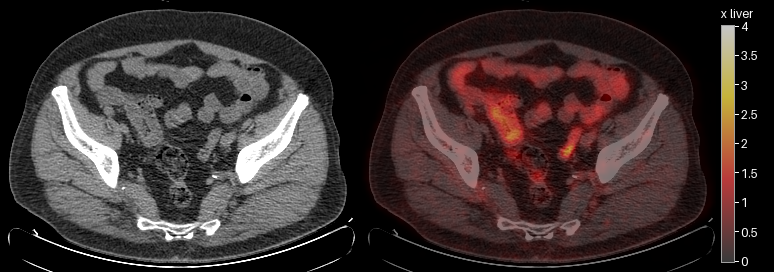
[18F]FDG PET/CT, axial view; CT on the left, PET fused with CT on the right.
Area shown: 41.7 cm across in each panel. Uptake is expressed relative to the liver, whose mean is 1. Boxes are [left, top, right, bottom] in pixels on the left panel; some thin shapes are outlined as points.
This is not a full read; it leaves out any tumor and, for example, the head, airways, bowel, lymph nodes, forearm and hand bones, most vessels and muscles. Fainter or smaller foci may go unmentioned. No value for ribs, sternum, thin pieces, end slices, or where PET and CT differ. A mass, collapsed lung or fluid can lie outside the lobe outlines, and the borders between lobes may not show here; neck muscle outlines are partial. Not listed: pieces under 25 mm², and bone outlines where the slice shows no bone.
Pelvic level.
The left external iliac artery is at [231, 129, 235, 138]. Right external iliac artery at [105, 107, 113, 115]. Left external iliac vein at [220, 133, 233, 147]. The right external iliac vein is at [120, 123, 128, 134]. Left gluteus maximus [217, 187, 316, 242]: mean uptake 0.2 times the liver's. Right gluteus maximus, [44, 184, 136, 239], mean uptake 0.3 times the liver's. Left gluteus medius [256, 122, 325, 188]: mean uptake 0.3 times the liver's. Right gluteus medius outline 40,116 45,119 48,135 54,145 100,185 101,192 91,191 69,181 45,179 38,173 33,159 32,137 35,122: mean uptake 0.3 times the liver's. The left gluteus minimus is at outline 305,108 315,115 316,121 293,153 266,170 265,164 291,140 298,117, mean uptake 0.2 times the liver's. Right gluteus minimus, outline 50,104 57,110 64,135 91,161 95,172 85,168 52,138 47,122 47,109, mean uptake 0.3 times the liver's. The left iliopsoas is at [239, 97, 295, 145], mean uptake 0.3 times the liver's. Right iliopsoas [73, 102, 119, 148]: mean uptake 0.3 times the liver's. Left ilium outline 300,94 307,98 307,103 296,120 288,143 264,162 250,179 242,182 236,170 239,153 274,132: mean uptake 0.3 times the liver's. The right ilium is at outline 59,86 66,88 68,103 79,127 115,153 118,172 114,186 104,180 95,163 68,139 59,106 52,95 52,91, mean uptake 0.4 times the liver's. Sacrum, [138, 217, 219, 239], mean uptake 0.3 times the liver's.
There is also increased uptake at [204, 146, 211, 154] and [148, 132, 156, 138] (brightest of these: peak uptake 2.4 times the liver's mean), outside the named organs.